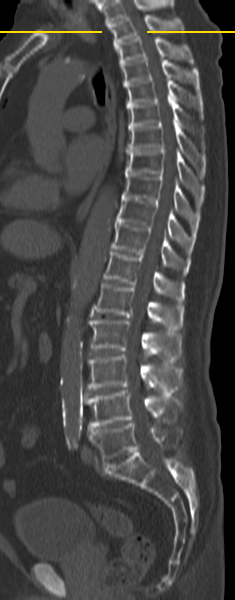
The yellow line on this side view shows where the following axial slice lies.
The slice is at T2.
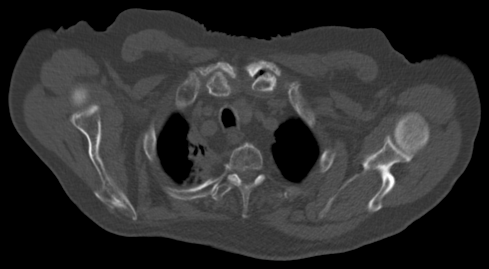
Axial CT, bone window.
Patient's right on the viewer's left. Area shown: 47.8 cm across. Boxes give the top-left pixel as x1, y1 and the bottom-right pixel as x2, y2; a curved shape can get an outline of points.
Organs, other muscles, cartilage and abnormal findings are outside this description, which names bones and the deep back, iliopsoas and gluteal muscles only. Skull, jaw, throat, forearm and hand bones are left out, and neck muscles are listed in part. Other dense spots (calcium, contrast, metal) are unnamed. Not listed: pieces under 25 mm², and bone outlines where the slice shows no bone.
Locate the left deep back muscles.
At x1=252 y1=187 x2=281 y2=214.
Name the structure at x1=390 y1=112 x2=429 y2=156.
Left humerus.
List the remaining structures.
Part of T3: x1=212 y1=183 x2=231 y2=199 and x1=229 y1=174 x2=240 y2=182 and x1=256 y1=175 x2=263 y2=179
Right deep back muscles: x1=209 y1=192 x2=238 y2=214
Left 1st rib: outline 293,83 298,84 297,91 300,95 301,108 314,118 312,126 301,117 290,100 289,89
T2 vertebra: x1=229 y1=143 x2=261 y2=170 and outline 262,178 263,180 258,185 253,186 249,192 248,211 246,212 248,216 244,217 242,216 244,204 242,203 241,191 233,183 240,181 242,184 248,184
Left 2nd rib: x1=321 y1=150 x2=334 y2=171
Sternum: x1=207 y1=62 x2=237 y2=79 and x1=244 y1=61 x2=273 y2=78
Right clavicle: x1=205 y1=72 x2=232 y2=96
Right humerus: x1=69 y1=85 x2=93 y2=110
Right 3rd rib: outline 226,169 225,175 206,196 179,199 170,196 165,190 165,187 176,191 192,189 219,177
Right 2nd rib: x1=144 y1=129 x2=155 y2=160
Left scapula: outline 389,134 394,143 412,157 390,168 395,186 378,209 369,211 366,206 379,189 381,178 374,171 362,173 363,155 378,150 and x1=339 y1=174 x2=358 y2=190 and x1=329 y1=194 x2=336 y2=206
Left clavicle: x1=251 y1=72 x2=277 y2=91
Right scapula: outline 91,105 99,108 102,129 99,152 104,168 126,195 135,218 129,209 111,208 94,193 101,189 101,179 89,158 86,136 71,121 75,111
Right 1st rib: x1=176 y1=77 x2=197 y2=108